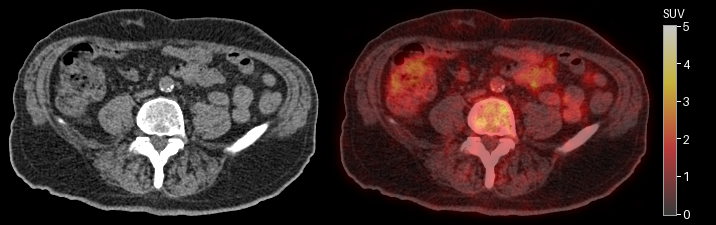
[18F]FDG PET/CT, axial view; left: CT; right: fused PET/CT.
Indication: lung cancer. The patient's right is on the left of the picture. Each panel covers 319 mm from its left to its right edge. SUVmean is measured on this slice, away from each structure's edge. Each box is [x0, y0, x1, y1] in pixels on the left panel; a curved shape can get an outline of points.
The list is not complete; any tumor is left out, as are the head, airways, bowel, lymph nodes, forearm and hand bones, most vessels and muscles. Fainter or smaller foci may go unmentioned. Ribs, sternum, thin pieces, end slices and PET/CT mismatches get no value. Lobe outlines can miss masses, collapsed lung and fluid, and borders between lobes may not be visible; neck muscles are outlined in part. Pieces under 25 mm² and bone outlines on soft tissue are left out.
Level of the iliac crests.
Aorta at [159, 77, 173, 90]. Inferior vena cava: [145, 89, 153, 93]. The left deep back muscles are at [166, 152, 219, 196], SUVmean 0.8. Right deep back muscles, [94, 149, 152, 191], SUVmean 0.8. The left psoas is at [194, 103, 229, 136], SUVmean 0.8. Right psoas, [100, 95, 132, 133], SUVmean 0.8. Left ilium: outline 263,123 267,123 266,130 255,141 233,153 225,150 251,129. Right ilium: [57, 119, 64, 124]. Vertebrae (parts of two levels) [137, 99, 182, 134] and [130, 137, 147, 148] and [171, 139, 182, 147] and outline 144,143 148,143 158,154 172,143 178,146 162,166 162,181 158,187 154,184 156,169 151,159 136,150: SUVmean 2.3.